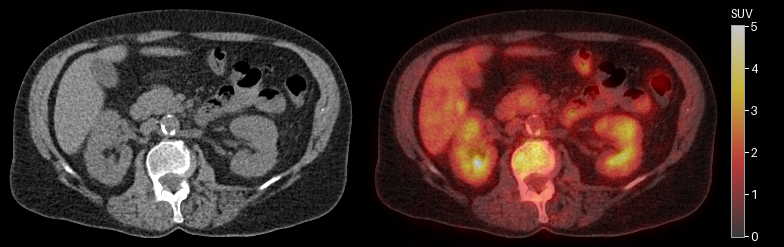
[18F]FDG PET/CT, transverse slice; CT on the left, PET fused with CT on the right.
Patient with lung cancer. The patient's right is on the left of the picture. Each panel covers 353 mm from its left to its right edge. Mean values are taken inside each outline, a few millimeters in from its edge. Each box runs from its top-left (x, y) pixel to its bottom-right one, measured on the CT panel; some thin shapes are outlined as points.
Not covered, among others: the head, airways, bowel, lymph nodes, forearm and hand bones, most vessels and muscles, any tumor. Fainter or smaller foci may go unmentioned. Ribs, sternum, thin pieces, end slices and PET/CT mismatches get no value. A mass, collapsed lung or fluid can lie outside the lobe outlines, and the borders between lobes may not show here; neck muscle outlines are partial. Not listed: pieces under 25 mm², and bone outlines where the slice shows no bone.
Abdomen.
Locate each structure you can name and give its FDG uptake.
[{"structure": "gallbladder", "location": "(91, 58) to (117, 86)", "uptake": "SUVmean about 1.7"}, {"structure": "left kidney", "location": "(229, 115) to (278, 177)", "uptake": "SUVmean about 2.7"}, {"structure": "right kidney", "location": "(85, 110) to (131, 185)", "uptake": "SUVmean about 2.7"}, {"structure": "liver", "location": "(54, 45) to (127, 154) and (142, 47) to (182, 55)", "uptake": "SUVmean about 2.1"}, {"structure": "pancreas", "location": "(142, 87) to (181, 114)", "uptake": "SUVmean about 2.1"}, {"structure": "aorta", "location": "(160, 115) to (179, 132)", "uptake": "SUVmean about 1.7"}, {"structure": "inferior vena cava", "location": "(140, 118) to (156, 134)"}, {"structure": "left deep back muscles", "location": "(183, 192) to (237, 225)", "uptake": "SUVmean about 0.7"}, {"structure": "right deep back muscles", "location": "(112, 196) to (171, 228)", "uptake": "SUVmean about 0.9"}, {"structure": "left psoas", "location": "(197, 153) to (213, 181)"}, {"structure": "right psoas", "location": "(134, 155) to (148, 188)"}, {"structure": "vertebrae (parts of two levels)", "location": "(146, 142) to (188, 200) and outline (186, 185) (188, 192) (179, 202) (182, 220) (175, 221) (171, 202) (162, 198) (162, 194) (165, 190) (174, 196) (180, 190) (184, 190)", "uptake": "SUVmean about 3.3"}, {"structure": "left rib", "location": "(263, 179) to (274, 187)"}]
On PET there is increased uptake at (108, 159) to (118, 168), in or next to the right kidney (peak over SUV 5, where the scale ends).